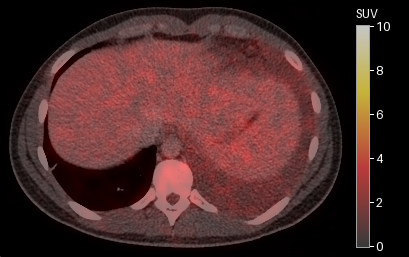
FDG PET/CT, axial view; PET fused with CT.
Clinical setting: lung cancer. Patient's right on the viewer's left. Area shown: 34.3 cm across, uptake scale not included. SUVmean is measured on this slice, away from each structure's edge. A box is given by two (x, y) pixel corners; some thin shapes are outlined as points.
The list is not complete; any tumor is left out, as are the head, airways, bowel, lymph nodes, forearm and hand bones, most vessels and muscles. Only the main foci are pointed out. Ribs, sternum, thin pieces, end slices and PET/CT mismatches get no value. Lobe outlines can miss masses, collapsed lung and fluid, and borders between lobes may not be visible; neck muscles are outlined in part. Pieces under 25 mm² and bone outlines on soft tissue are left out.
Lower chest and upper abdomen.
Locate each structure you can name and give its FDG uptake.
The liver is at (48, 39)-(275, 169), mean SUV 2.0. Lower lobe of the right lung (43, 131)-(155, 210) and (57, 51)-(84, 75): mean SUV 0.5. Spleen (208, 85)-(299, 179): mean SUV 2.2. Stomach with its contents at (205, 122)-(247, 149). Aorta, (162, 137)-(181, 156), mean SUV 1.4. IVC, (134, 122)-(159, 146), mean SUV 1.2. Left paraspinal muscles, (176, 213)-(228, 235), mean SUV 0.6. Right paraspinal muscles, (119, 211)-(167, 232), mean SUV 0.8. The vertebrae (parts of two levels) are at (154, 160)-(192, 207) and (160, 207)-(184, 224), mean SUV 2.9. The right ribs are at (52, 50)-(73, 72) and (39, 100)-(47, 121) and (39, 147)-(47, 167) and (131, 188)-(154, 209) and (68, 200)-(98, 218). The left ribs are at (285, 51)-(301, 69) and (311, 93)-(319, 110) and (310, 136)-(318, 158) and (190, 190)-(216, 212) and (249, 197)-(289, 223).